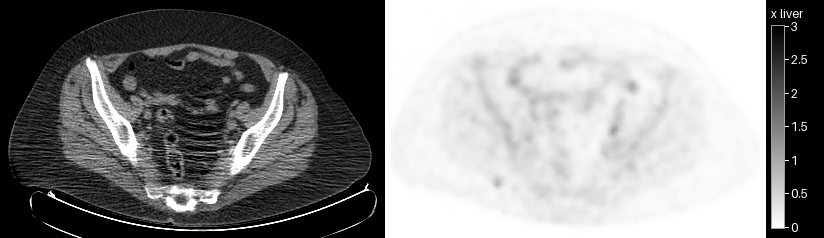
PET/CT with FDG, axial view; CT on the left, PET in inverted gray scale on the right.
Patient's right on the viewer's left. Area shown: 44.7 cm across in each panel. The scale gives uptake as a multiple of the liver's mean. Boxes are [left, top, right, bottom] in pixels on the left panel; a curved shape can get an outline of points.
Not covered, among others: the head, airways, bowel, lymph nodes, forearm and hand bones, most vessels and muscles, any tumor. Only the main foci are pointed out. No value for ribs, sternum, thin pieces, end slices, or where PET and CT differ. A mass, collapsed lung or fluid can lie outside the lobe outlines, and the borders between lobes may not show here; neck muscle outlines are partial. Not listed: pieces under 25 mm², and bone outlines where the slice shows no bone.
Pelvic level.
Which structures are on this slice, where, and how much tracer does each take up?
The left iliac artery is at [228, 111, 232, 115]. Right iliac artery: [145, 101, 149, 106]. Left iliac vein: [226, 118, 236, 129]. Right iliac vein at [144, 110, 150, 119]. Left gluteus maximus, outline 306,148 310,151 309,161 295,175 265,186 235,202 221,202 222,195 239,183, mean uptake 0.2 times the liver's. Right gluteus maximus outline 62,130 86,141 133,175 141,185 145,197 137,198 73,161 63,148: mean uptake 0.2 times the liver's. The left gluteus medius is at outline 302,90 309,94 314,104 312,135 297,149 257,164 259,157 272,142 296,121, mean uptake 0.2 times the liver's. Right gluteus medius outline 71,75 77,77 77,99 82,112 114,148 113,152 63,125 60,114 61,95 63,85: mean uptake 0.3 times the liver's. Left gluteus minimus outline 288,81 296,87 294,114 288,126 268,141 266,137 283,113 284,86: mean uptake 0.2 times the liver's. Right gluteus minimus outline 83,68 88,74 91,99 108,128 108,134 96,125 83,105 79,84 80,71: mean uptake 0.3 times the liver's. The left iliopsoas is at outline 273,79 276,79 277,86 272,100 264,115 254,125 247,126 233,115 233,109 239,104 246,103 252,109 259,106, mean uptake 0.2 times the liver's. Right iliopsoas, [103, 79, 142, 121], mean uptake 0.3 times the liver's. Left ilium outline 281,73 286,73 286,79 280,117 250,160 239,171 232,173 232,159 238,142 269,110: mean uptake 0.5 times the liver's. Right ilium outline 87,59 95,63 110,104 131,128 137,144 134,161 121,152 95,106: mean uptake 0.6 times the liver's. The sacrum is at [145, 186, 218, 211], mean uptake 0.4 times the liver's.